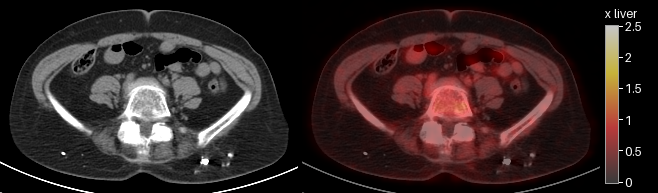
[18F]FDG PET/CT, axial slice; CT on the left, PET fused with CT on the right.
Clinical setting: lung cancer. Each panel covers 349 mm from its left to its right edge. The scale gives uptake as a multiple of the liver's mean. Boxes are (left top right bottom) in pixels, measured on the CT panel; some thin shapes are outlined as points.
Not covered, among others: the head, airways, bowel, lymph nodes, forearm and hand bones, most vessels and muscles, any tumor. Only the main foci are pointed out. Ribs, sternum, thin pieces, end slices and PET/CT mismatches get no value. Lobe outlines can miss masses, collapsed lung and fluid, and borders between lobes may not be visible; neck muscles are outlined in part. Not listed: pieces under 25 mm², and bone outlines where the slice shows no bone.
Lower abdomen, at the iliac crests.
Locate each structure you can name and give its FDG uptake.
[{"structure": "left iliac artery", "location": "(162 78 169 85)"}, {"structure": "right iliac artery", "location": "(126 73 134 80)"}, {"structure": "left common iliac vein", "location": "(138 78 155 84)"}, {"structure": "right common iliac vein", "location": "(123 81 130 91)"}, {"structure": "left deep back muscles", "location": "(152 139 192 162)", "uptake": "mean uptake 0.5 times the liver's"}, {"structure": "right deep back muscles", "location": "(94 130 137 160)", "uptake": "mean uptake 0.4 times the liver's"}, {"structure": "left psoas", "location": "(173 78 198 107)", "uptake": "mean uptake 0.4 times the liver's"}, {"structure": "right psoas", "location": "(92 77 118 104)", "uptake": "mean uptake 0.5 times the liver's"}, {"structure": "left ilium", "location": "outline 246,94 250,97 243,110 204,145 200,144 199,134 223,118"}, {"structure": "right ilium", "location": "outline 49,97 53,98 81,127 78,128 63,118 55,109"}, {"structure": "sacrum", "location": "(119 123 139 142) and (153 123 167 134)"}, {"structure": "vertebra", "location": "(120 86 169 119) and outline 134,127 138,127 142,137 148,139 153,136 153,132 162,132 169,139 148,143 147,152 142,153 140,150 144,146 141,143 125,141 129,131", "uptake": "mean uptake 0.9 times the liver's"}]